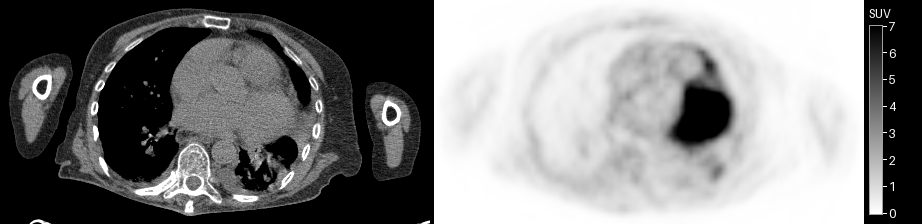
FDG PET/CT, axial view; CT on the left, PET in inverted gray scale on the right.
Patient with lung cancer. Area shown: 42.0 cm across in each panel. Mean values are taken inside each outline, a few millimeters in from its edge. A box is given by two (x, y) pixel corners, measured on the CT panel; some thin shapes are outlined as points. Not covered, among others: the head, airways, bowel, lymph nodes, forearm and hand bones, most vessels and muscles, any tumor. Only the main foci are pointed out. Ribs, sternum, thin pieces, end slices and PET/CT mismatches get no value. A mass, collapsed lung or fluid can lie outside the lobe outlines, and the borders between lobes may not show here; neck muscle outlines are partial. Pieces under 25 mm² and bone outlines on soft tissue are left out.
The slice passes through the chest.
The right lower lobe is at (104, 112)-(173, 173), SUVmean 0.7. Right middle lobe, (98, 55)-(182, 135), SUVmean 0.5. Left upper lobe at (291, 63)-(310, 102) and (251, 32)-(287, 58). The right upper lobe is at (115, 29)-(210, 66), SUVmean 0.5. Myocardium (242, 83)-(289, 139): above SUV 7, the top of the scale. The left atrium is at (177, 95)-(243, 132), SUVmean 1.8. Right atrium (172, 44)-(214, 95): SUVmean 1.8. Left ventricle, (237, 93)-(276, 129), above SUV 7, the top of the scale. Right ventricle (234, 47)-(279, 83): SUVmean 2.5. Aorta (211, 63)-(239, 95) and (212, 139)-(236, 163): SUVmean 1.8. Left deep back muscles at (195, 198)-(219, 211). The right deep back muscles are at (161, 195)-(185, 208). The left humerus is at (382, 100)-(400, 125), SUVmean 0.5. Right humerus (33, 74)-(51, 99): SUVmean 0.4. Sternum at (203, 16)-(230, 28). Vertebrae (parts of two levels), (163, 144)-(220, 202) and (184, 201)-(193, 211), SUVmean 1.9. The right ribs are at (126, 39)-(140, 49) and (106, 63)-(114, 71) and (95, 81)-(103, 91) and (91, 103)-(97, 114) and (94, 126)-(97, 140) and (100, 158)-(108, 175) and outline (172, 172) (175, 174) (175, 180) (164, 191) (156, 194) (138, 194) (137, 190) (148, 189) (161, 184). Left ribs: (286, 49)-(300, 63) and (309, 78)-(317, 89) and (315, 101)-(320, 112) and (312, 124)-(319, 137) and (301, 144)-(308, 160) and (280, 172)-(293, 188) and (230, 194)-(256, 202).
Focal uptake in the chest, left of the midline, next to a left rib, at (268, 156)-(289, 179): peak SUV 3.8 in this picture. Focal uptake in the chest, left of the midline, at (240, 146)-(267, 157): peak SUV 3.7 in this picture.